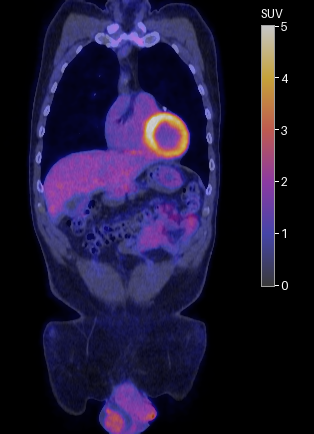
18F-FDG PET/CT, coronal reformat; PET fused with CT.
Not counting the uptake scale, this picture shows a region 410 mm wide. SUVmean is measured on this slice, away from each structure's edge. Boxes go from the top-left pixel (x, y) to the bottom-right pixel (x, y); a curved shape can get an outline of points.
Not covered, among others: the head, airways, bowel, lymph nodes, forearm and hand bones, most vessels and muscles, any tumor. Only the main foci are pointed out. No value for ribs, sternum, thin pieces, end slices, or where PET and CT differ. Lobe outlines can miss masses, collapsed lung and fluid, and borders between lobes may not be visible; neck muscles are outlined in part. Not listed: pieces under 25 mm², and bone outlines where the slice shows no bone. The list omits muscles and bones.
The plane lies in the front part of the trunk.
| Structure | Location | Uptake |
|---|---|---|
| gallbladder | (66, 196) to (90, 216) | SUVmean 1.1 |
| liver | (44, 150) to (153, 223) | SUVmean 1.8 |
| left lower lobe | (192, 166) to (207, 184) | - |
| right lower lobe | (41, 168) to (48, 183) | - |
| right middle lobe | (41, 101) to (111, 167) | SUVmean 0.3 |
| left upper lobe | (138, 44) to (207, 170) | SUVmean 0.3 |
| right upper lobe | (51, 42) to (118, 106) | SUVmean 0.3 |
| pancreas | (128, 189) to (143, 198) | - |
| stomach | (146, 166) to (181, 193) and (102, 182) to (137, 205) | SUVmean 1.1 |
| myocardium | outline (158, 112) (173, 112) (186, 122) (190, 133) (190, 146) (184, 155) (178, 158) (162, 158) (156, 155) (149, 146) (146, 131) (152, 117) | SUVmean 4.4 |
| right atrium | (103, 101) to (125, 148) | SUVmean 1.3 |
| left ventricle | (156, 117) to (185, 155) | SUVmean 2.2 |
| right ventricle | (121, 98) to (159, 156) | SUVmean 1.7 |
| aorta | (119, 75) to (125, 92) | - |
| pulmonary artery | (137, 93) to (152, 99) | - |